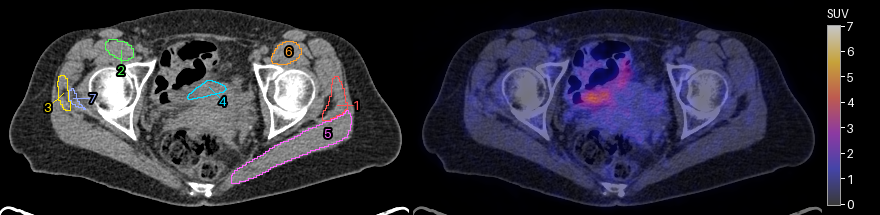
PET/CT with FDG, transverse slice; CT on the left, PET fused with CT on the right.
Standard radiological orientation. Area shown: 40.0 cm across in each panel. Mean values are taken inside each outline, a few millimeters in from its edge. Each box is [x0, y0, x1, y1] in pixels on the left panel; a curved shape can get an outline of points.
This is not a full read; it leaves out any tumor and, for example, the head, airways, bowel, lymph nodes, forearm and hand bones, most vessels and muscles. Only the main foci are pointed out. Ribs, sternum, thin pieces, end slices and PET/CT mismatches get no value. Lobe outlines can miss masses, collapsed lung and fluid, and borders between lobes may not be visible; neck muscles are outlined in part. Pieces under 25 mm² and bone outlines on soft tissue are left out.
Pelvic level.
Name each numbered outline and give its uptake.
1: left gluteus medius, SUVmean about 0.7
2: right iliopsoas, SUVmean about 0.6
3: right gluteus medius
4: urinary bladder, peak SUV 3.9 in this picture
5: left gluteus maximus, SUVmean about 0.5
6: left iliopsoas, SUVmean about 0.6
7: right gluteus minimus
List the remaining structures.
Left external iliac or femoral artery: [260, 45, 268, 54]
Right femoral artery: [135, 44, 142, 50]
Left external iliac or femoral vein: [251, 50, 261, 60]
Right femoral vein: [142, 48, 148, 55]
Right gluteus maximus: outline 57,113 101,128 164,165 176,176 178,186 168,186 110,155 69,143 55,129; SUVmean about 0.5
Left gluteus minimus: [309, 68, 328, 115]
Left hip bone around the acetabulum: outline 254,64 281,68 278,80 271,84 271,95 288,107 305,107 304,115 296,123 270,138 271,113 255,77; SUVmean about 0.8
Right hip bone around the acetabulum: outline 151,61 154,61 153,69 142,84 131,113 132,138 106,120 100,110 119,107 128,97 131,84 123,72 125,65; SUVmean about 0.9
Coccyx or lowest sacrum: [189, 182, 211, 195]
Left femur: [274, 69, 314, 111]; SUVmean about 0.5
Right femur: [87, 67, 131, 112]; SUVmean about 0.4
On PET there is increased uptake at [176, 95, 183, 99], in or next to the urinary bladder (peak SUV 4.3 in this picture).